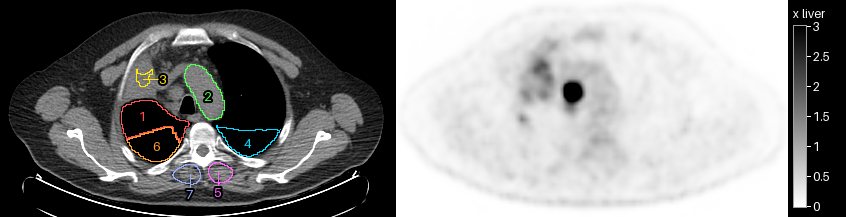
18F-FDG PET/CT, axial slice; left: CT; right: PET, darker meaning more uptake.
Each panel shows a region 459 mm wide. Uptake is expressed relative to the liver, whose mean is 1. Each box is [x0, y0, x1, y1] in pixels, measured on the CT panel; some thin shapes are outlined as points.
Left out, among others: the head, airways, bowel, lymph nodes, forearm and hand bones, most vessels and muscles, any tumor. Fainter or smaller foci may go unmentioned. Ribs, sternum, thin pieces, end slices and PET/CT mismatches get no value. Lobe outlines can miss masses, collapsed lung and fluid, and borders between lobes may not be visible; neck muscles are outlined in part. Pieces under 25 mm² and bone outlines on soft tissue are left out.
Thoracic level.
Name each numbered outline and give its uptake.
1: right upper lobe, mean uptake 0.4 times the liver's
2: aorta, mean uptake 0.7 times the liver's
3: right middle lobe
4: left lower lobe, mean uptake 0.2 times the liver's
5: left deep back muscles, mean uptake 0.4 times the liver's
6: right lower lobe, mean uptake 0.3 times the liver's
7: right deep back muscles, mean uptake 0.4 times the liver's
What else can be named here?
Left upper lobe: [211, 43, 284, 129]; mean uptake 0.2 times the liver's
Left scapula: outline 319,131 328,133 330,136 329,138 318,141 311,153 302,162 286,173 285,181 280,182 271,177 263,177 258,180 257,178 259,174 279,173 295,166 311,150
Right scapula: outline 73,129 81,131 84,148 100,165 115,172 132,171 136,178 131,175 122,175 110,180 102,179 105,171 87,155 78,138 67,134 68,130
Sternum: [175, 28, 209, 44]
Vertebrae (parts of two levels): [191, 123, 213, 133] and [177, 132, 229, 165]
Right ribs: outline 150,36 154,40 133,60 121,88 131,57 137,48 and outline 185,138 187,138 188,142 186,151 180,152 168,164 165,170 159,173 149,172 150,169 168,160 183,145 and [123, 147, 134, 161]
Left ribs: [232, 35, 260, 53] and [279, 121, 290, 143] and outline 219,136 220,140 237,155 249,159 263,160 264,163 256,167 244,164 237,155 216,146
There is a focus of increased uptake in the chest, right of the midline, next to the aorta (peak over 3 x liver, where the scale ends), at [166, 79, 188, 110]. A focus of increased uptake lies in the chest, right of the midline, next to the right middle lobe, at [136, 59, 156, 85]; peak uptake 2.0 times the liver's mean. A focus of increased uptake lies in the chest, right of the midline, next to the right upper lobe, at [145, 91, 150, 96]; peak uptake 1.5 times the liver's mean.